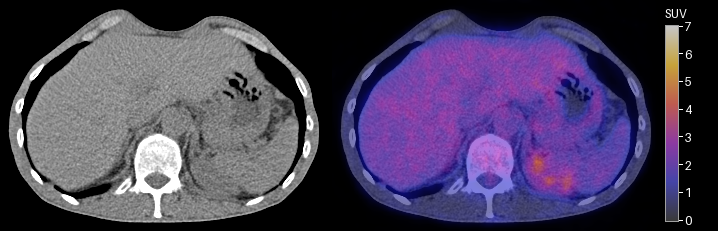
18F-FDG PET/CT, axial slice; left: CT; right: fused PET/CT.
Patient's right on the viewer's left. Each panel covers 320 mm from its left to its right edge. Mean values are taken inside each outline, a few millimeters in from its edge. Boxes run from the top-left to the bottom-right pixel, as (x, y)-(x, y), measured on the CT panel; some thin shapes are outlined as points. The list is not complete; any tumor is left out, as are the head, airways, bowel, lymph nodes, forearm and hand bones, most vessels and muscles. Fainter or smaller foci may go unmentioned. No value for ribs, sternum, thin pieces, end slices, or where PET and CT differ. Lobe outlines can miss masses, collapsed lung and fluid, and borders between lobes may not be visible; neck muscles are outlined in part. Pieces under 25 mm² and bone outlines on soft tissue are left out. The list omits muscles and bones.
Lower chest and upper abdomen.
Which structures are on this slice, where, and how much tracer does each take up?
| Structure | Location | Uptake |
|---|---|---|
| left adrenal gland | (189, 140)-(199, 156) | - |
| right adrenal gland | (120, 132)-(131, 156) | - |
| liver | (26, 32)-(248, 188) | SUVmean about 2.4 |
| left lower lobe | outline (257, 52) (270, 55) (274, 69) (287, 69) (301, 94) (305, 127) (301, 153) (295, 164) (300, 145) (296, 101) (269, 79) (257, 62) | - |
| right lower lobe | outline (82, 43) (61, 67) (42, 81) (23, 120) (23, 106) (32, 81) (52, 60) (75, 44) and (80, 186)-(105, 196) | - |
| left upper lobe | (272, 57)-(284, 68) | - |
| spleen | (212, 117)-(298, 193) | SUVmean about 2.0 |
| stomach | (202, 76)-(270, 147) | SUVmean about 1.8 |
| aorta | (162, 109)-(187, 134) | SUVmean about 2.1 |
| inferior vena cava | (129, 111)-(151, 125) | - |
There is also increased uptake at (203, 160)-(208, 165) (peak SUV 4.4 in this picture).